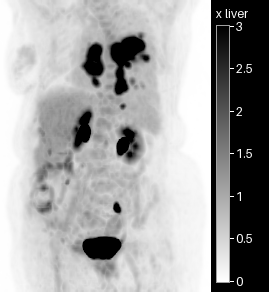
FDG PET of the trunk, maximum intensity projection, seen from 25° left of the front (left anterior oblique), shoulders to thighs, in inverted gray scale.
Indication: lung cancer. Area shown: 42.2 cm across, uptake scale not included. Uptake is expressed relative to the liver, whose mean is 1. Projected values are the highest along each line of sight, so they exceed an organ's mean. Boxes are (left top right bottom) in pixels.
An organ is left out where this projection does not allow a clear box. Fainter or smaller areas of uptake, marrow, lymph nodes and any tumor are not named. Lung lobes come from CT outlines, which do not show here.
Liver (36 90 108 182): around 1.1 on the scale as projected. The spleen is at (115 94 161 140), around 0.9 on the scale as projected. The right kidney is at (65 101 97 152), peak above the display maximum of 3 x liver. Left kidney (114 124 146 167): peak above the display maximum of 3 x liver. Bladder (78 234 124 262): peak above the display maximum of 3 x liver.
Increased uptake in the chest, left of the midline covers (108 31 150 95) (peak above the display maximum of 3 x liver). An area of increased uptake lies in the chest, left of the midline, covering (79 41 105 87); peak above the display maximum of 3 x liver.
Further areas of uptake project over the abdomen or pelvis at (112 201 122 212); peak above the display maximum of 3 x liver.